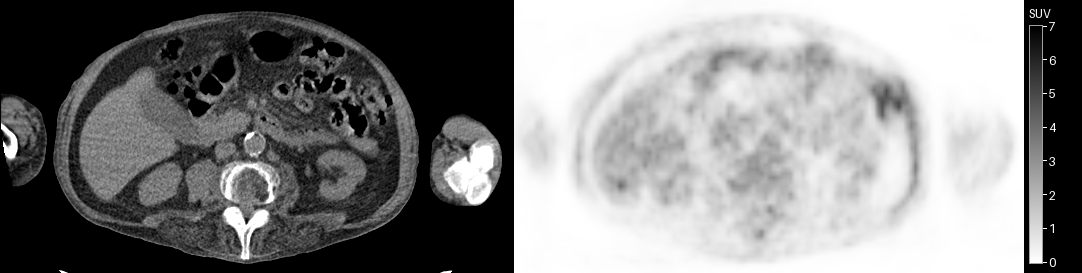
[18F]FDG PET/CT, axial view; left: CT; right: PET, darker meaning more uptake.
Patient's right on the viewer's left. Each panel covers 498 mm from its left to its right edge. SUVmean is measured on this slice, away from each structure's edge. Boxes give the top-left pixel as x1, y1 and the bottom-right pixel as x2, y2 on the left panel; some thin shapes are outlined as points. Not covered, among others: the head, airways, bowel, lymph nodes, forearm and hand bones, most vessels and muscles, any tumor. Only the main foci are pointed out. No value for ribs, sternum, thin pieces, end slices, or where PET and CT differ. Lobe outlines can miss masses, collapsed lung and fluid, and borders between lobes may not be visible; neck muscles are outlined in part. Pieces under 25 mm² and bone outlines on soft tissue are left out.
Abdominal level.
Gallbladder, x1=138 y1=86 x2=188 y2=135, SUVmean 1.2, below the liver. The left kidney is at x1=318 y1=150 x2=365 y2=199, SUVmean 1.6, below the liver. The right kidney is at x1=138 y1=163 x2=182 y2=205, SUVmean 1.9, similar to the liver. The liver is at x1=80 y1=69 x2=176 y2=199, SUVmean 2.1. The pancreas is at x1=211 y1=110 x2=245 y2=139, SUVmean 1.9, similar to the liver. The stomach is at x1=203 y1=63 x2=237 y2=97 and x1=251 y1=32 x2=287 y2=57. Aorta, x1=243 y1=132 x2=265 y2=155, SUVmean 2.4, similar to the liver. Inferior vena cava x1=215 y1=141 x2=236 y2=157: SUVmean 1.7, below the liver. The left deep back muscles are at x1=254 y1=223 x2=313 y2=256, SUVmean 0.7. Right deep back muscles, x1=166 y1=221 x2=237 y2=257, SUVmean 0.7. The left psoas is at x1=280 y1=166 x2=297 y2=208, SUVmean 0.9. The right psoas is at x1=186 y1=160 x2=217 y2=202, SUVmean 1.3. Left humerus, x1=445 y1=155 x2=493 y2=193, SUVmean 0.6. The right humerus is at x1=2 y1=126 x2=17 y2=159, SUVmean 0.8. The vertebrae (parts of two levels) are at x1=220 y1=163 x2=279 y2=185 and x1=220 y1=178 x2=237 y2=200 and x1=266 y1=178 x2=273 y2=202 and x1=223 y1=207 x2=239 y2=220 and x1=255 y1=210 x2=268 y2=222 and outline 232,212 240,212 244,224 254,215 260,215 265,220 263,225 251,232 248,259 241,257 243,246 237,230 226,220, SUVmean 2.1.
There is increased uptake outside the named organs at x1=364 y1=87 x2=387 y2=115 (peak SUV 4.9 in this picture).